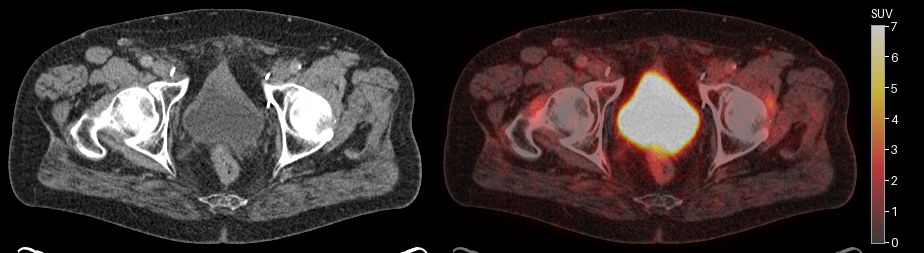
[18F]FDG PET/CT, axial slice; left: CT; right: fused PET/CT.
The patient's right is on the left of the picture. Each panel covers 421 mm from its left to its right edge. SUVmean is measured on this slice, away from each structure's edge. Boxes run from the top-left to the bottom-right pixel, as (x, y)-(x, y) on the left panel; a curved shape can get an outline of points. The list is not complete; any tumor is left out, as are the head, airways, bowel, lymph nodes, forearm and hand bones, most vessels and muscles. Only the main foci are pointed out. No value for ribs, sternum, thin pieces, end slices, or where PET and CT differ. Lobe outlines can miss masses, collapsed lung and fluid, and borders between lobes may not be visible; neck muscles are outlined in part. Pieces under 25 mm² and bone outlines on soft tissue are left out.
Pelvis.
| Structure | Location | Uptake |
|---|---|---|
| urinary bladder | (182, 69)-(263, 139) | peak above SUV 7, the top of the scale |
| left external iliac or femoral artery | (289, 60)-(301, 72) | - |
| right femoral artery | (140, 56)-(151, 67) | - |
| left external iliac or femoral vein | (276, 65)-(290, 81) | - |
| right femoral vein | (152, 62)-(168, 75) | - |
| left gluteus maximus | (251, 153)-(395, 219) | SUVmean 0.6 |
| right gluteus maximus | (45, 156)-(195, 218) | SUVmean 0.6 |
| left gluteus medius | (349, 99)-(387, 161) | SUVmean 1.0 |
| left gluteus minimus | (334, 89)-(364, 145) | SUVmean 1.1 |
| left iliopsoas | (294, 57)-(348, 87) | SUVmean 1.0 |
| right iliopsoas | (102, 59)-(139, 81) | SUVmean 1.0 |
| left hip bone around the acetabulum | (263, 82)-(332, 168) | SUVmean 0.8 |
| right hip bone around the acetabulum | outline (186, 77) (188, 84) (184, 95) (173, 103) (168, 114) (165, 136) (170, 159) (168, 170) (126, 144) (125, 140) (147, 129) (156, 113) (160, 113) (160, 103) (155, 98) (152, 101) (143, 89) (154, 82) (179, 82) | SUVmean 0.9 |
| coccyx or lowest sacrum | (205, 194)-(245, 209) | - |
| left femur | (290, 95)-(333, 134) | SUVmean 0.6 |
| right femur | (71, 87)-(158, 157) | SUVmean 0.6 |
On PET there is increased uptake at (182, 72)-(264, 155), in or next to the urinary bladder (peak above SUV 7, the top of the scale).